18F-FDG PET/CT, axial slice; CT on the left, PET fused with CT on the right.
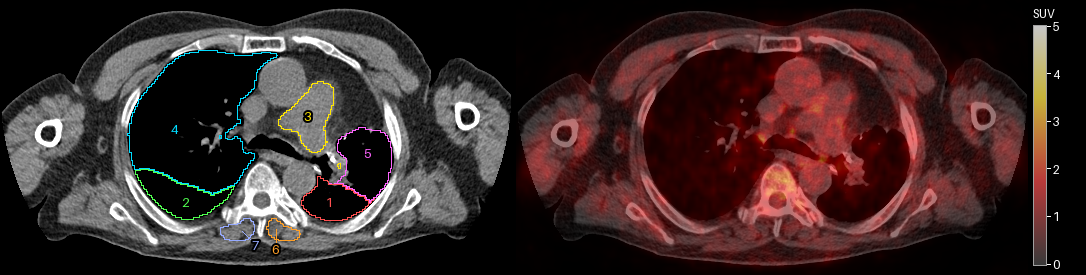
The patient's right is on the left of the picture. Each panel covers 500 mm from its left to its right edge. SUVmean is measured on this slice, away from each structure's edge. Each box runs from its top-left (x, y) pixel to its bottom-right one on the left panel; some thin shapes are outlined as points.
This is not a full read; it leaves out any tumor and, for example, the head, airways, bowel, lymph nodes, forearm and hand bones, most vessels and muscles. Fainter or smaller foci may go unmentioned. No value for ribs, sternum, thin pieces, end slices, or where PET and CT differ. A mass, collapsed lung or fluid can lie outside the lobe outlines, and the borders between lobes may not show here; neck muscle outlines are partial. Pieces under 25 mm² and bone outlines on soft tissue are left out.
The slice passes through the chest.
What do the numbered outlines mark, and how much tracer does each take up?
1: left lower lobe, SUVmean 0.6
2: right lower lobe, SUVmean 0.5
3: pulmonary artery, SUVmean 1.3
4: right upper lobe, SUVmean 0.6
5: left upper lobe, SUVmean 0.7
6: left deep back muscles, SUVmean 0.8
7: right deep back muscles, SUVmean 0.8
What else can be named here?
Aorta: (260, 58) to (305, 106) and (283, 161) to (316, 195); SUVmean 1.3
Left humerus: (455, 102) to (479, 129); SUVmean 0.7
Right humerus: (35, 119) to (61, 146); SUVmean 0.7
Left scapula: outline (411, 189) (418, 192) (420, 196) (418, 202) (411, 208) (395, 215) (382, 233) (376, 236) (375, 233) (403, 206)
Right scapula: outline (115, 202) (120, 204) (156, 241) (151, 242) (144, 231) (130, 220) (120, 220) (114, 217) (110, 212) (110, 207); SUVmean 1.2
Sternum: (243, 36) to (284, 52)
Vertebrae (parts of two levels): (226, 164) to (296, 225) and (258, 220) to (265, 235); SUVmean 2.0
Right ribs: (171, 41) to (200, 57) and (121, 89) to (139, 126) and outline (126, 175) (131, 176) (146, 199) (167, 218) (186, 227) (200, 228) (178, 232) (158, 223) (140, 205) and (222, 208) to (229, 218)
Left ribs: outline (319, 40) (330, 44) (338, 52) (356, 61) (359, 64) (359, 69) (342, 58) (328, 54) (321, 49) (316, 45) and (385, 106) to (400, 158) and outline (391, 181) (393, 185) (387, 199) (365, 225) (348, 232) (331, 232) (321, 228) (333, 229) (354, 220) and outline (284, 189) (305, 214) (308, 223) (311, 225) (308, 223) (302, 224) (293, 209) (281, 200) (280, 195)